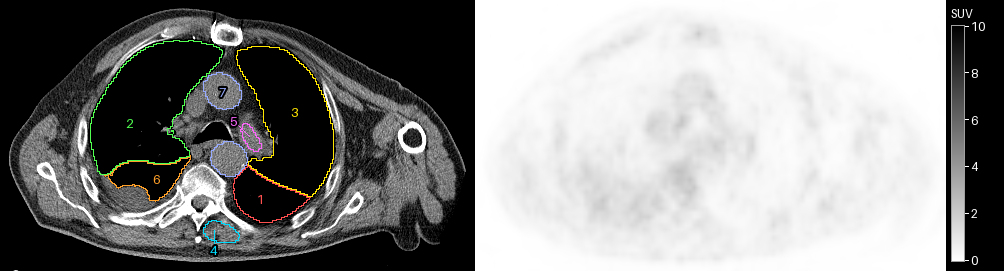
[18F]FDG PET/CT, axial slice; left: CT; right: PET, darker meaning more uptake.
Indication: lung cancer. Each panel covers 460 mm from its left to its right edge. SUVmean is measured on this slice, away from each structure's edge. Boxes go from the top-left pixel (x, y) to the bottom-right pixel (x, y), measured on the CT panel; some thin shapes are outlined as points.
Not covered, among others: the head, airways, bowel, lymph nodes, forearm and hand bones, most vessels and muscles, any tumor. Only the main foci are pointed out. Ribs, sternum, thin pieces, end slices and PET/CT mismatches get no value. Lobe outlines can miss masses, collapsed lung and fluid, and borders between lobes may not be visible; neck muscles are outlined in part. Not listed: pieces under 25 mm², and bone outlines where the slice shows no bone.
Thoracic level.
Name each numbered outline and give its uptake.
1: left lower lobe, SUVmean about 0.4
2: right upper lobe, SUVmean about 0.4
3: left upper lobe, SUVmean about 0.3
4: left deep back muscles, SUVmean about 0.7
5: pulmonary artery
6: right lower lobe, SUVmean about 1.0
7: aorta, SUVmean about 1.2
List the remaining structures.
Right deep back muscles: (160, 218) to (193, 240); SUVmean about 0.8
Left humerus: (398, 122) to (425, 153); SUVmean about 0.3
Left scapula: outline (355, 193) (359, 193) (362, 197) (362, 203) (357, 211) (342, 215) (333, 226) (326, 230) (302, 236) (304, 233) (330, 227); SUVmean about 1.1
Right scapula: outline (44, 162) (52, 167) (62, 194) (72, 203) (83, 207) (98, 227) (80, 208) (71, 205) (60, 196) (53, 181) (39, 174) (37, 166); SUVmean about 0.9
Sternum: (211, 22) to (241, 45)
Vertebrae (parts of two levels): (182, 164) to (224, 197) and outline (190, 194) (192, 194) (190, 205) (195, 211) (188, 210) (167, 225) (160, 226) (160, 221) (170, 212) (182, 206) and (203, 201) to (216, 211) and (187, 209) to (218, 230); SUVmean about 2.1
Right ribs: outline (161, 31) (163, 36) (161, 40) (148, 43) (137, 49) (135, 53) (123, 60) (115, 70) (115, 73) (110, 76) (123, 55) and (79, 121) to (85, 156) and (82, 170) to (98, 202) and outline (178, 187) (182, 193) (181, 201) (153, 225) (122, 223) (113, 219) (122, 214) (149, 212) (170, 200)
Left ribs: (324, 84) to (339, 131) and (325, 167) to (338, 197) and outline (220, 198) (223, 198) (225, 205) (232, 213) (252, 226) (252, 231) (241, 230) (221, 211) (218, 205) and (290, 209) to (313, 228)